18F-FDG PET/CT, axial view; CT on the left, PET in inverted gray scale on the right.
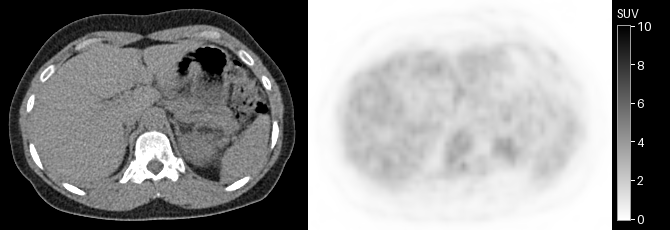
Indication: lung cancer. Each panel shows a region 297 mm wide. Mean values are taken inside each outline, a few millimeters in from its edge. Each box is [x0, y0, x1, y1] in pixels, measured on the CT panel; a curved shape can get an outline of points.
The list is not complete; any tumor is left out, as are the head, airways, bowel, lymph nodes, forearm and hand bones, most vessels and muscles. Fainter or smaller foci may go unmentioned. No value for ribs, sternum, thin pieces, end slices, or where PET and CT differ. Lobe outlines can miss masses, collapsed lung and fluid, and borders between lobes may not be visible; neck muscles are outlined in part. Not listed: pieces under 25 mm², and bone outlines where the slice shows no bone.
Abdominal level.
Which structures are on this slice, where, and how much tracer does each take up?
Structures:
Left adrenal: [173, 120, 180, 135]
Right adrenal: [124, 124, 134, 145]
Left kidney: [179, 133, 212, 165]; mean SUV 3.1, above the liver
Liver: [33, 41, 201, 183]; mean SUV 2.3
Pancreas: [170, 96, 238, 132]
Spleen: [221, 116, 269, 182]; mean SUV 2.0, similar to the liver
Stomach with its contents: [176, 44, 231, 112]; mean SUV 1.2, below the liver
Aorta: [142, 107, 166, 128]; mean SUV 1.6, below the liver
IVC: [122, 110, 138, 125]
Portal or splenic vein: [119, 92, 129, 99]
Left paraspinal muscles: [161, 178, 220, 205]; mean SUV 0.6
Right paraspinal muscles: [93, 183, 152, 206]; mean SUV 0.7
Vertebra: [131, 132, 178, 182]; mean SUV 2.7
Right ribs: [41, 66, 53, 80] and [27, 95, 33, 109] and [30, 144, 41, 168] and [119, 163, 134, 182] and [64, 183, 83, 194]
Left ribs: [239, 50, 252, 63] and [262, 76, 269, 88] and [272, 121, 277, 148] and [176, 159, 184, 171] and [227, 176, 249, 189]